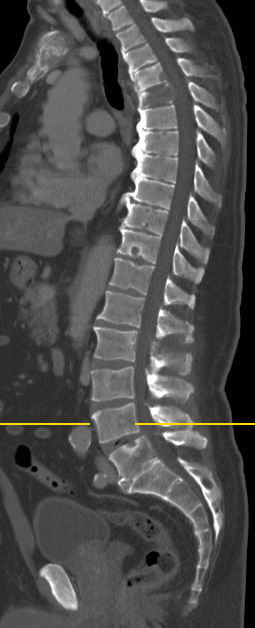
The yellow line on this side view shows where the following axial slice lies.
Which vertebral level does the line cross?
The slice is at L4.
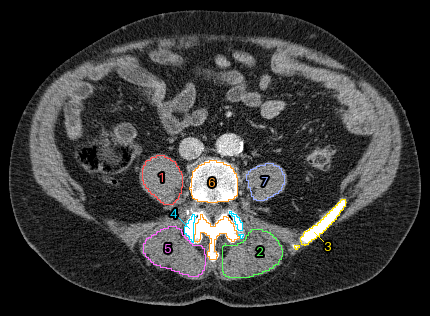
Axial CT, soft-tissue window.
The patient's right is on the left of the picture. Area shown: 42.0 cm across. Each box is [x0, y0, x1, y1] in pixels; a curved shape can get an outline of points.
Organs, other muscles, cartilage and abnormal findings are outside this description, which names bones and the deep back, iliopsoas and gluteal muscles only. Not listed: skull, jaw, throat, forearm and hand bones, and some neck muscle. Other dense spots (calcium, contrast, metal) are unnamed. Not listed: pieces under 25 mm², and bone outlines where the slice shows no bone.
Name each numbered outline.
1: right psoas
2: left deep back muscles
3: left ilium
4: L5 vertebra
5: right deep back muscles
6: L4 vertebra
7: left psoas